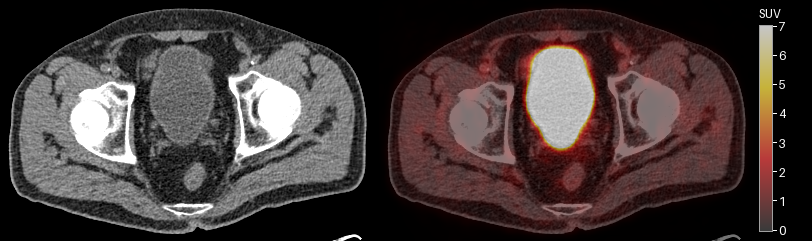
18F-FDG PET/CT, axial view; CT on the left, PET fused with CT on the right.
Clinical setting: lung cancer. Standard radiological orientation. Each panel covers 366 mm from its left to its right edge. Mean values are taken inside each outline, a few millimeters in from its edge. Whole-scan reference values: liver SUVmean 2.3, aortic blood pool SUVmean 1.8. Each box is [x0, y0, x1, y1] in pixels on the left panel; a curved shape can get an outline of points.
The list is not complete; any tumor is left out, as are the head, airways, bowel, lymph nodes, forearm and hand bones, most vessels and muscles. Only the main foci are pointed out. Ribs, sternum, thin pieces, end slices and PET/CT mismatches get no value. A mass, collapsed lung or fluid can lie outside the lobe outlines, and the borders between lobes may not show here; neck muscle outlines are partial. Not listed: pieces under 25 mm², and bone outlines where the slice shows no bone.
The slice passes through the pelvis.
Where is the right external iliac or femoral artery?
At [100, 64, 110, 72].
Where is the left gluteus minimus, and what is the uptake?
At [300, 79, 327, 135]; SUVmean 0.8.
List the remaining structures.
Right gluteus maximus: [27, 158, 162, 217]; SUVmean 0.7
Right gluteus medius: [20, 104, 59, 164]; SUVmean 0.8
Left hip bone around the acetabulum: [229, 71, 291, 160]; SUVmean 0.5
Right ilium and acetabulum: [72, 82, 136, 163]; SUVmean 0.5
Left gluteus maximus: outline 343,136 348,141 348,152 347,163 340,174 291,181 271,187 239,206 221,206 229,188 243,176; SUVmean 0.6
Left external iliac or femoral vein: [238, 58, 250, 70]
Sacrum: [164, 204, 211, 214]
Right gluteus minimus: outline 50,116 59,122 66,135 83,150 78,152 67,149 55,140 47,129; SUVmean 0.9
Left external iliac or femoral artery: [251, 55, 259, 64]
Left iliopsoas: [258, 48, 299, 77]; SUVmean 0.8
Left gluteus medius: [314, 85, 348, 143]; SUVmean 0.9
Right iliopsoas: [58, 62, 103, 86]; SUVmean 0.7
Right external iliac or femoral vein: [111, 65, 120, 77]
Urinary bladder: [150, 46, 214, 129]; peak above SUV 7, the top of the scale
Right femur: [69, 101, 109, 138]; SUVmean 0.3
Left femur: [257, 83, 302, 128]; SUVmean 0.3
On PET there is increased uptake at [147, 46, 215, 149], in or next to the urinary bladder (peak above SUV 7, the top of the scale).